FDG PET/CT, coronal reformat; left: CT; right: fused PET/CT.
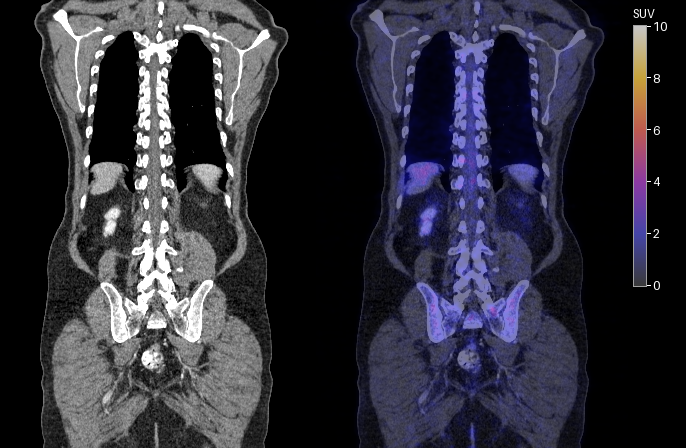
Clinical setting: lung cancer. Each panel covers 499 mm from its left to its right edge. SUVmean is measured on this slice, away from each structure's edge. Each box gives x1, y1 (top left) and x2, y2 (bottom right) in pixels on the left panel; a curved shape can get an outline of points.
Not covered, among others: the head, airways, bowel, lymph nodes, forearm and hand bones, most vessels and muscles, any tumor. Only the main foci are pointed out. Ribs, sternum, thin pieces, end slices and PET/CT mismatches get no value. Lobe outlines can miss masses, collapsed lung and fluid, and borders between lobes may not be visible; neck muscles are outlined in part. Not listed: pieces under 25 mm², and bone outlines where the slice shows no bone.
The plane lies in the back part of the trunk.
| Structure | Location | Uptake |
|---|---|---|
| left kidney | x1=200 y1=202 x2=205 y2=206 | - |
| right kidney | x1=102 y1=205 x2=120 y2=236 | - |
| liver | x1=90 y1=162 x2=121 y2=195 | SUVmean 2.6 |
| left lower lobe | x1=169 y1=58 x2=225 y2=190 and x1=220 y1=176 x2=225 y2=187 | SUVmean 0.5 |
| right lower lobe | x1=89 y1=69 x2=138 y2=190 | SUVmean 0.5 |
| left upper lobe | x1=173 y1=33 x2=212 y2=67 | SUVmean 0.3 |
| right upper lobe | x1=98 y1=31 x2=138 y2=83 | SUVmean 0.4 |
| spleen | x1=192 y1=164 x2=221 y2=193 | SUVmean 1.7 |
| left deep back muscles | x1=162 y1=3 x2=182 y2=38 and x1=175 y1=275 x2=182 y2=281 | SUVmean 0.7 |
| right deep back muscles | x1=139 y1=4 x2=157 y2=38 | SUVmean 0.7 |
| left gluteus maximus | x1=169 y1=318 x2=259 y2=447 | SUVmean 0.5 |
| right gluteus maximus | x1=54 y1=320 x2=142 y2=447 | SUVmean 0.5 |
| left gluteus medius | x1=204 y1=287 x2=227 y2=339 | SUVmean 0.5 |
| right gluteus medius | x1=84 y1=287 x2=109 y2=334 | SUVmean 0.5 |
| left ilium | x1=186 y1=279 x2=212 y2=341 | SUVmean 2.1 |
| right ilium | x1=100 y1=282 x2=126 y2=341 | SUVmean 2.1 |
| sacrum | x1=166 y1=298 x2=188 y2=337 and x1=125 y1=298 x2=146 y2=337 and x1=147 y1=316 x2=165 y2=327 | SUVmean 1.8 |
| left scapula | outline 263,29 267,30 268,37 242,54 238,86 232,96 231,122 227,124 225,118 229,113 232,94 238,82 239,53 229,42 222,38 214,37 214,34 230,41 238,49 246,49 | SUVmean 0.8 |
| right scapula | outline 60,9 65,11 67,22 77,35 86,34 96,26 102,29 83,36 78,42 76,77 79,84 78,97 84,107 83,110 80,110 77,98 74,63 76,41 62,24 54,18 54,14 | SUVmean 0.8 |
| vertebrae (parts of 17 levels) | x1=158 y1=1 x2=162 y2=13 and x1=158 y1=20 x2=161 y2=27 and x1=174 y1=25 x2=179 y2=30 and x1=157 y1=31 x2=161 y2=40 and x1=139 y1=35 x2=171 y2=53 and x1=145 y1=53 x2=151 y2=62 and x1=158 y1=53 x2=163 y2=62 and x1=143 y1=71 x2=148 y2=84 and x1=157 y1=71 x2=160 y2=85 and x1=142 y1=87 x2=150 y2=101 and x1=156 y1=87 x2=162 y2=100 and x1=143 y1=104 x2=150 y2=116 and x1=157 y1=104 x2=164 y2=115 and x1=144 y1=120 x2=149 y2=129 and x1=160 y1=120 x2=164 y2=129 and x1=142 y1=136 x2=148 y2=147 and x1=158 y1=136 x2=163 y2=147 and x1=143 y1=155 x2=147 y2=165 and x1=160 y1=155 x2=164 y2=165 and x1=161 y1=174 x2=166 y2=185 and x1=141 y1=175 x2=146 y2=188 and x1=143 y1=198 x2=147 y2=207 and x1=161 y1=198 x2=166 y2=207 and x1=161 y1=220 x2=167 y2=231 and x1=143 y1=221 x2=148 y2=231 and x1=132 y1=240 x2=152 y2=271 and x1=157 y1=240 x2=175 y2=268 and outline 165,260 167,260 168,268 170,269 166,273 168,279 166,289 164,289 161,280 156,276 143,289 144,277 140,272 141,262 144,274 149,275 153,271 164,273 and x1=176 y1=267 x2=182 y2=271 and outline 169,279 173,283 174,291 170,291 170,295 166,299 164,296 160,294 158,290 162,292 167,292 169,289 and outline 140,282 142,283 141,289 144,293 148,293 151,290 153,290 151,295 147,297 145,301 141,296 141,292 138,291 136,287 | SUVmean 1.7 |
| right ribs | x1=133 y1=32 x2=140 y2=41 and x1=101 y1=35 x2=111 y2=43 and x1=139 y1=49 x2=143 y2=58 and x1=94 y1=50 x2=102 y2=57 and x1=139 y1=65 x2=144 y2=75 and x1=91 y1=66 x2=96 y2=75 and x1=140 y1=83 x2=143 y2=93 and x1=90 y1=84 x2=95 y2=95 and x1=138 y1=97 x2=143 y2=110 and x1=88 y1=104 x2=93 y2=116 and x1=138 y1=113 x2=143 y2=126 and x1=85 y1=126 x2=91 y2=137 and x1=136 y1=132 x2=141 y2=144 and x1=84 y1=155 x2=88 y2=165 and x1=136 y1=155 x2=141 y2=166 and x1=135 y1=180 x2=140 y2=188 and x1=80 y1=196 x2=83 y2=208 | - |
| left ribs | outline 187,24 192,24 194,26 206,29 209,36 206,36 203,32 195,30 194,28 183,28 183,25 and x1=172 y1=39 x2=177 y2=45 and x1=211 y1=44 x2=218 y2=51 and x1=165 y1=54 x2=170 y2=62 and x1=213 y1=58 x2=220 y2=66 and x1=161 y1=67 x2=167 y2=78 and x1=214 y1=74 x2=221 y2=83 and x1=161 y1=81 x2=166 y2=93 and x1=214 y1=89 x2=220 y2=99 and x1=163 y1=96 x2=167 y2=108 and x1=216 y1=108 x2=220 y2=120 and x1=165 y1=114 x2=170 y2=128 and x1=165 y1=131 x2=170 y2=143 and x1=221 y1=132 x2=226 y2=146 and x1=166 y1=155 x2=171 y2=164 and x1=227 y1=164 x2=232 y2=175 and x1=167 y1=178 x2=173 y2=187 and x1=226 y1=196 x2=229 y2=207 | - |